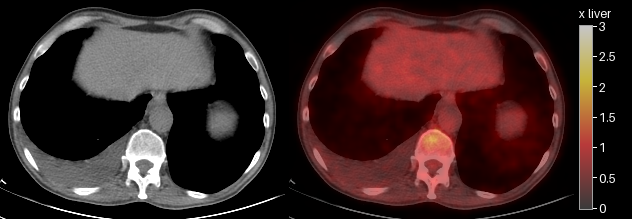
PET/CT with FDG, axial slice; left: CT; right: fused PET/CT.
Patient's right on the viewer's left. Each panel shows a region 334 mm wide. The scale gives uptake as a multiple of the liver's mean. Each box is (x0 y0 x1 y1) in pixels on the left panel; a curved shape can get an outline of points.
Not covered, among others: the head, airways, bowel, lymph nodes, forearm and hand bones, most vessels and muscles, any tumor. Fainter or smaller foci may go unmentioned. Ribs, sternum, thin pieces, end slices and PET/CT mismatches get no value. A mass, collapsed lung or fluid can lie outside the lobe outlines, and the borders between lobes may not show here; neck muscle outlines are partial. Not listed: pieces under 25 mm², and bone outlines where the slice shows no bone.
Level of the lung bases and upper abdomen.
Liver, (79 31 196 92), here 0.9 times the whole liver's mean. Left lower lobe (167 70 263 193): mean uptake 0.3 times the liver's. Right lower lobe, (21 35 150 160), mean uptake 0.3 times the liver's. Right middle lobe at (62 29 87 37). The left upper lobe is at (213 35 251 72), mean uptake 0.2 times the liver's. Spleen: (218 114 230 127). Aorta, (149 105 173 131), mean uptake 0.7 times the liver's. The inferior vena cava is at (113 84 139 98), mean uptake 0.8 times the liver's. Left deep back muscles (148 184 184 203): mean uptake 0.4 times the liver's. Right deep back muscles (103 181 136 198): mean uptake 0.4 times the liver's. Vertebrae (parts of two levels) (126 130 164 186) and (130 174 154 198): mean uptake 1.3 times the liver's. Right ribs: (20 76 27 89) and (14 107 18 120) and (24 149 36 169) and (123 158 126 167) and (73 189 96 194). Left ribs: (248 57 257 70) and (260 86 266 99) and (264 113 268 127) and (246 151 259 172) and (187 191 207 198).